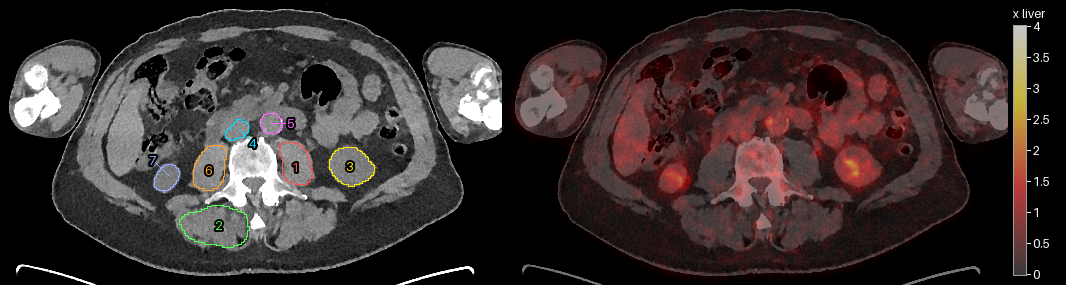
[18F]FDG PET/CT, axial view; left: CT; right: fused PET/CT.
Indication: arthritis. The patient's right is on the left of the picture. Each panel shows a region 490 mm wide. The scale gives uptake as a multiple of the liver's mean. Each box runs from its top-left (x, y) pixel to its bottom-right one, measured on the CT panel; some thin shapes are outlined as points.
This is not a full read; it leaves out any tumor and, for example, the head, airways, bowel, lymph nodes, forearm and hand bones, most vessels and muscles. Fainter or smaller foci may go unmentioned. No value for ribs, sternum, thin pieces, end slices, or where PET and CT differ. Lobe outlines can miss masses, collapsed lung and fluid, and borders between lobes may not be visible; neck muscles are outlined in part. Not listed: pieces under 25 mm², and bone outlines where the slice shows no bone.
Abdomen.
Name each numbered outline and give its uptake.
1: left psoas, mean uptake 0.1 times the liver's
2: right deep back muscles, mean uptake 0.2 times the liver's
3: left kidney, mean uptake 1.3 times the liver's
4: inferior vena cava, mean uptake 0.8 times the liver's
5: aorta, mean uptake 1.0 times the liver's
6: right psoas, mean uptake 0.2 times the liver's
7: right kidney, mean uptake 1.4 times the liver's
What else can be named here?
Gallbladder: (162, 84) to (170, 90)
Liver: (106, 87) to (142, 175); here 0.7 times the whole liver's mean
Pancreas: (232, 96) to (259, 112)
Left deep back muscles: (265, 199) to (332, 247); mean uptake 0.2 times the liver's
Left humerus: (460, 78) to (493, 120)
Right humerus: (40, 107) to (56, 117)
Vertebrae (parts of two levels): outline (261, 137) (275, 155) (278, 178) (306, 195) (306, 199) (285, 193) (279, 194) (277, 202) (273, 202) (266, 188) (259, 190) (267, 181) (259, 174) (241, 180) (249, 191) (238, 195) (238, 205) (224, 196) (205, 202) (230, 181) (228, 165) (233, 146) and (262, 191) to (272, 204) and (238, 192) to (246, 205) and (251, 216) to (263, 227); mean uptake 0.8 times the liver's
Increased uptake in or close to the left kidney lies at (340, 160) to (349, 167); peak uptake 2.5 times the liver's mean.